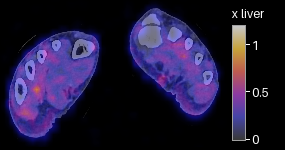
[18F]FDG PET/CT, axial view; fused image.
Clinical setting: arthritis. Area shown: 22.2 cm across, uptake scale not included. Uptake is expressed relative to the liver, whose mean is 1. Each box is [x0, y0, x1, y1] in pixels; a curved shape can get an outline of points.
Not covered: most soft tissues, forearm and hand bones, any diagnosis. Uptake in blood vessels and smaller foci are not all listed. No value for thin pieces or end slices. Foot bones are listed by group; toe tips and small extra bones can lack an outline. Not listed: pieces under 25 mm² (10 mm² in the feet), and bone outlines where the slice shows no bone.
Ankle or foot level.
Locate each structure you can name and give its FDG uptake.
| Structure | Location | Uptake |
|---|---|---|
| left metatarsals | [140, 23, 162, 46] and [169, 26, 182, 40] and [203, 70, 212, 83] and [184, 36, 192, 49] and [195, 52, 203, 65] | about 0.1 x liver |
| right metatarsals | outline 40,49 46,50 45,59 36,64 33,80 26,84 25,98 18,105 15,80 24,74 27,60 34,58 and [72, 36, 94, 59] and [52, 40, 60, 51] | about 0.1 x liver |
| left toe bones | [143, 12, 159, 23] | - |